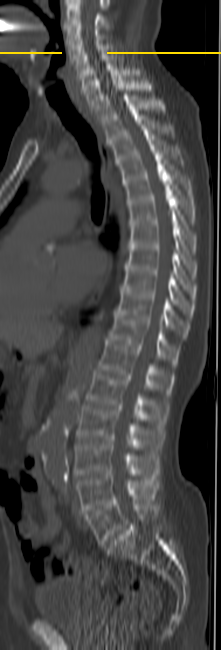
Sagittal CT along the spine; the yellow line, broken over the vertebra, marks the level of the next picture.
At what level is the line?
The line runs through the body of C4.
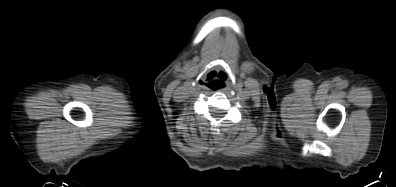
CT, axial slice, soft-tissue window.
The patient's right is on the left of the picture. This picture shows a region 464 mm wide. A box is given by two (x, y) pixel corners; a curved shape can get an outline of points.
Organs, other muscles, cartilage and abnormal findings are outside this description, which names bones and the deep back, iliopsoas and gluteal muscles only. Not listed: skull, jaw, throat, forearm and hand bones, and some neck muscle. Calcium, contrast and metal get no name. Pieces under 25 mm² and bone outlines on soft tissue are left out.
Structures:
- C4 vertebra: outline (217, 92) (225, 96) (229, 106) (222, 108) (208, 104) (207, 113) (216, 121) (228, 114) (239, 115) (240, 118) (237, 121) (223, 119) (214, 127) (218, 129) (218, 133) (210, 129) (211, 121) (195, 109) (195, 103) (201, 94) (205, 96) (202, 99) (207, 102) (207, 97)
- Part of C5: (229, 108)-(239, 115)
- Left clavicle: (304, 146)-(307, 152)
- Left humerus: (317, 102)-(345, 135)
- Right humerus: (62, 101)-(91, 126)
- Left scapula: (308, 140)-(329, 154)